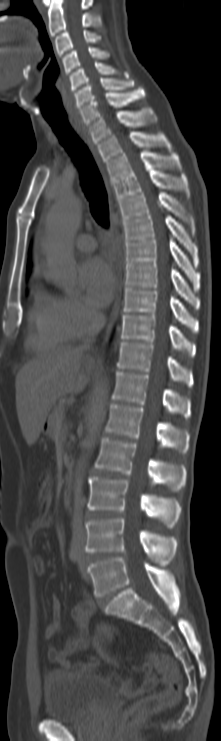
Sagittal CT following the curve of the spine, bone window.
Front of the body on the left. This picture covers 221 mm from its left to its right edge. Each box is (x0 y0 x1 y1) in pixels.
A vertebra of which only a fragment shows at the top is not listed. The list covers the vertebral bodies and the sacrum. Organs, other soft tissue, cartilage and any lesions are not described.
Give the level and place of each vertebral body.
C2 at (48 0 65 35) (only partly shown). C3 at (55 34 70 52). The C4 vertebra is at (64 53 78 68). C5 at (70 72 85 87). C6 at (75 89 91 102). C7 at (81 103 97 120). T1: (90 122 107 140). T2 at (100 139 118 158). T3: (107 157 130 177). The T4 vertebra is at (114 175 138 197). The T5 vertebra is at (119 196 145 218). T6 at (125 218 153 239). T7 at (126 240 155 261). The T8 vertebra is at (126 265 155 287). The T9 vertebra is at (125 291 155 311). T10 at (122 316 154 340). The T11 vertebra is at (119 345 152 371). The T12 vertebra is at (114 375 147 401). L1 at (107 405 141 436). The L2 vertebra is at (97 438 135 472). L3 at (88 477 127 509). L4 at (86 519 122 551). L5: (89 558 127 596). Sacrum and coccyx at (104 588 205 731).